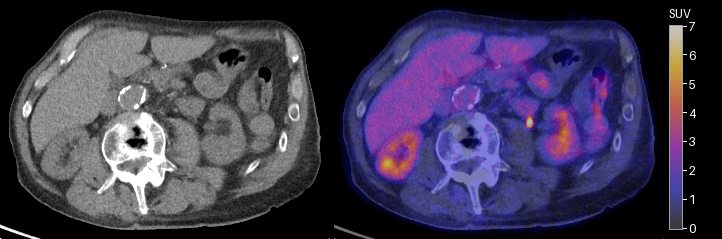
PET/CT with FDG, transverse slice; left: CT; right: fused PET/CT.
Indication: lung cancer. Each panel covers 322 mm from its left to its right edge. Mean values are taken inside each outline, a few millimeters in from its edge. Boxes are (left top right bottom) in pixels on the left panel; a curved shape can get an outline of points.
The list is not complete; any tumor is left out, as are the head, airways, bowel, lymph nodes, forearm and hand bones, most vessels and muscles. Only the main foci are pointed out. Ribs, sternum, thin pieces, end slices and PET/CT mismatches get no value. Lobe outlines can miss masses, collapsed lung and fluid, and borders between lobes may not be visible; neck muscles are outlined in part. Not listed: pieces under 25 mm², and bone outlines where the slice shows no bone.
Abdomen.
Structures:
- Left kidney: (203 105 245 164); SUVmean 3.2, above the liver
- Right kidney: (42 128 88 179); SUVmean 4.0, above the liver
- Liver: (31 29 150 150) and (151 35 215 64); SUVmean 2.5
- Pancreas: (152 69 171 88); SUVmean 1.6, below the liver
- Stomach: (212 45 250 79); SUVmean 1.0, below the liver
- Aorta: (119 86 145 108); SUVmean 2.1, below the liver
- Inferior vena cava: (100 97 116 114)
- Left deep back muscles: (149 176 211 214); SUVmean 0.8
- Right deep back muscles: (71 187 136 218); SUVmean 1.0
- Left psoas: (173 121 198 165); SUVmean 0.7
- Right psoas: (82 139 104 178); SUVmean 0.8
- Vertebrae (parts of two levels): (137 114 174 185) and outline 116,125 125,128 124,143 138,155 117,163 114,168 134,176 147,168 154,176 155,184 146,181 143,185 144,213 139,209 136,192 128,181 117,177 98,192 114,171 103,155 102,142 105,134; SUVmean 1.4
- Right rib: (23 104 30 116)
- Left ribs: (289 106 299 120) and (280 133 286 150) and (247 162 257 172)
Increased uptake in or close to the left kidney lies at (192 116 198 127) and (224 127 234 149); highest among them: peak above SUV 7, the top of the scale. Increased uptake in or close to the right kidney lies at (47 157 74 174) and (71 136 80 149); highest among them: peak SUV 5.9 in this picture.